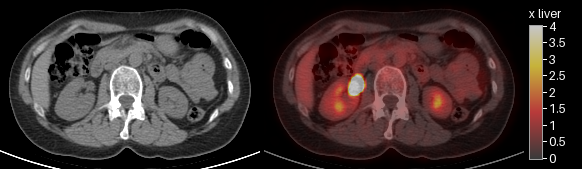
[18F]FDG PET/CT, axial slice; left: CT; right: fused PET/CT.
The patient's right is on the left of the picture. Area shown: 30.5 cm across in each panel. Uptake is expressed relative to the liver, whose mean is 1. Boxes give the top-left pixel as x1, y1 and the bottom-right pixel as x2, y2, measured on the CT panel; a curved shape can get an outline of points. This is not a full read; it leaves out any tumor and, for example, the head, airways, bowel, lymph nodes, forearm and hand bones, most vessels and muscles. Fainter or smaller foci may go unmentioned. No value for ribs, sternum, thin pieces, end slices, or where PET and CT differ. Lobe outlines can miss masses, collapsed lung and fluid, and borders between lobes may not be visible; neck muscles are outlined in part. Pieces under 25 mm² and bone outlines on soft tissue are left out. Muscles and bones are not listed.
Abdominal level.
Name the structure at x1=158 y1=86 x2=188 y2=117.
Left kidney, mean uptake 1.4 times the liver's.
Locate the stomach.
At x1=145 y1=36 x2=177 y2=54.
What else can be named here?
Aorta: x1=128 y1=52 x2=141 y2=66
Liver: x1=31 y1=50 x2=52 y2=108; here 0.9 times the whole liver's mean
Right kidney: x1=55 y1=78 x2=94 y2=119; mean uptake 1.4 times the liver's
On PET there is increased uptake at x1=170 y1=97 x2=176 y2=106, in or next to the left kidney (peak uptake 2.6 times the liver's mean). On PET there is increased uptake at x1=71 y1=103 x2=77 y2=110 and x1=84 y1=73 x2=101 y2=95, in or next to the right kidney (brightest of these: peak above 4 times the liver's mean, the top of the scale).